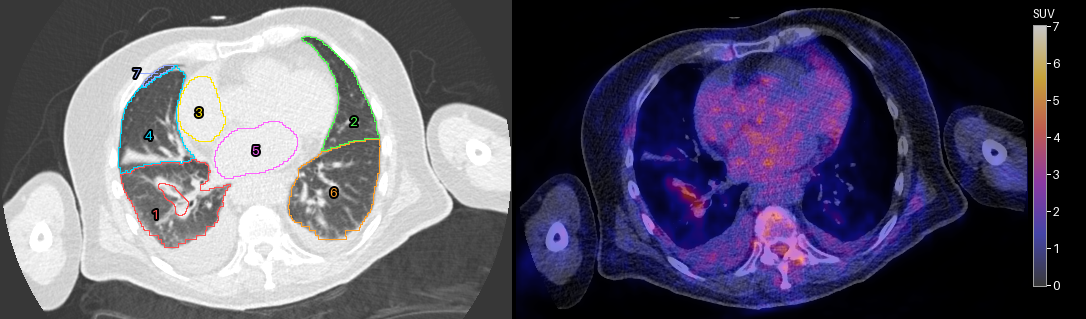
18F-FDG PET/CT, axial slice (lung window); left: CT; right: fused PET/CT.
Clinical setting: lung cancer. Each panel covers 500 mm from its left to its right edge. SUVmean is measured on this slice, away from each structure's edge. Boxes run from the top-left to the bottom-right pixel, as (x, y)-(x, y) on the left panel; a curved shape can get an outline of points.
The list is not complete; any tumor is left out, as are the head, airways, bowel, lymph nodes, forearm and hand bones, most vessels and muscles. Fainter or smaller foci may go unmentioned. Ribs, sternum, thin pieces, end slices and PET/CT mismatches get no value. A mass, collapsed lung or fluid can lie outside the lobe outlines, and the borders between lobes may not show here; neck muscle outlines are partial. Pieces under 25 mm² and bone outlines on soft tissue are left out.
Chest.
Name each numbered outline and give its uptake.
1: right lower lobe, SUVmean 1.1
2: left upper lobe, SUVmean 0.3
3: right atrium, SUVmean 2.3
4: right middle lobe, SUVmean 0.9
5: left atrium, SUVmean 2.7
6: left lower lobe, SUVmean 0.8
7: right upper lobe
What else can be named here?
Myocardium: outline (297, 70) (319, 71) (330, 80) (336, 97) (336, 110) (330, 126) (310, 141) (301, 140) (301, 134) (317, 121) (323, 107) (323, 96) (314, 84) (300, 81) (279, 101) (264, 96) (264, 91) (281, 77); SUVmean 2.1
Left ventricle: (260, 82)-(322, 136); SUVmean 2.2
Right ventricle: (235, 57)-(290, 90); SUVmean 1.2
Aorta: (231, 174)-(290, 204) and (221, 88)-(257, 121); SUVmean 2.3
Left deep back muscles: (274, 264)-(320, 284); SUVmean 1.5
Right deep back muscles: (215, 267)-(263, 290); SUVmean 1.2
Left humerus: (466, 139)-(490, 164); SUVmean 1.1
Right humerus: (30, 221)-(51, 251); SUVmean 1.6
Sternum: (216, 37)-(256, 57)
Vertebrae (parts of two levels): (240, 207)-(277, 240) and (268, 239)-(297, 264) and (244, 247)-(260, 261) and (248, 261)-(273, 287)
Right ribs: (120, 76)-(142, 109) and (111, 151)-(116, 167) and (114, 182)-(122, 198) and (127, 214)-(137, 233) and outline (239, 242) (244, 245) (245, 251) (235, 271) (219, 276) (218, 274) (235, 257) and (152, 258)-(188, 280)
Left ribs: (334, 47)-(356, 69) and (372, 101)-(380, 118) and (383, 137)-(390, 155) and (378, 173)-(387, 195) and (348, 216)-(379, 253) and outline (286, 235) (295, 246) (317, 256) (320, 260) (318, 262) (300, 262) (283, 245)
There is a focus of increased uptake in the chest, right of the midline (peak SUV 4.1 in this picture), at (165, 188)-(185, 208).